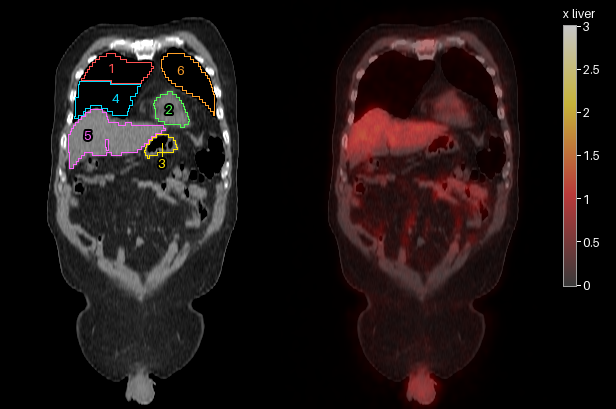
FDG PET/CT, coronal reformat; left: CT; right: fused PET/CT.
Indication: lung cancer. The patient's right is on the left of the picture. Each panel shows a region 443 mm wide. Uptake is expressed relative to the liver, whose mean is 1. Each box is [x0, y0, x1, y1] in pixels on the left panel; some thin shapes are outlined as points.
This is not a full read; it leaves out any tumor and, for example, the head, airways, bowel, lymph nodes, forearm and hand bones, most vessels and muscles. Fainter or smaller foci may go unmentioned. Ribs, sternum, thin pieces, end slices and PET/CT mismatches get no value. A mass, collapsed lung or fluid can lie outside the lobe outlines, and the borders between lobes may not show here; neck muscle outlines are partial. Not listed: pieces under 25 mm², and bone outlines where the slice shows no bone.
The plane lies in the front part of the trunk.
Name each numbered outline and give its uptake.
1: right upper lobe, mean uptake 0.1 times the liver's
2: right ventricle, mean uptake 0.5 times the liver's
3: stomach, mean uptake 0.5 times the liver's
4: right middle lobe, mean uptake 0.2 times the liver's
5: liver, mean uptake on this slice 0.9 times the whole liver's mean
6: left upper lobe, mean uptake 0.1 times the liver's
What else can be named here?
Sternum: [132, 41, 155, 58]
Right ribs: [89, 56, 95, 61] and [76, 69, 82, 77] and [70, 91, 75, 99] and [67, 112, 72, 124] and [61, 134, 65, 146]
Left ribs: [195, 56, 202, 61] and [206, 69, 213, 74] and [214, 87, 220, 96] and [217, 109, 222, 118] and [224, 131, 228, 143]